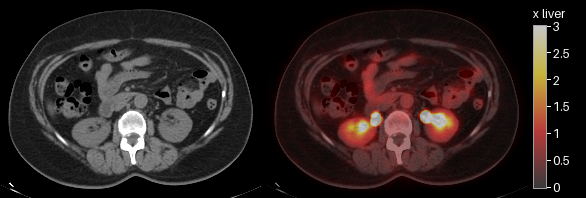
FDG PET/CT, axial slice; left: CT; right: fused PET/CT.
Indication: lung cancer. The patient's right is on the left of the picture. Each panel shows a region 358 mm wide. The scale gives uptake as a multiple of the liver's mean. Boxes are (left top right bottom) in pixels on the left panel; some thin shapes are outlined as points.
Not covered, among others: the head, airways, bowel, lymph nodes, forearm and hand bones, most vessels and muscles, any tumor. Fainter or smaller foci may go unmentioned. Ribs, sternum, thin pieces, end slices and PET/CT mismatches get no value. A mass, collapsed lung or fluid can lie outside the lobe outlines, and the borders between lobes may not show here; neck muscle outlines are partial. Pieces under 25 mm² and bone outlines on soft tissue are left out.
The slice passes through the abdomen.
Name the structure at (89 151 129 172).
Right deep back muscles, mean uptake 0.3 times the liver's.
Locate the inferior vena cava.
At (115 100 126 110).
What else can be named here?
Right kidney: (72 118 109 145); mean uptake 1.3 times the liver's
Vertebrae (parts of two levels): (119 111 145 147) and (121 138 126 148) and (123 143 141 163); mean uptake 0.7 times the liver's
Right psoas: (113 128 118 142)
Left rib: (205 126 212 135)
Aorta: (134 93 147 107)
Right rib: (55 133 65 144)
Left kidney: (158 109 191 141); mean uptake 1.4 times the liver's
Left deep back muscles: (137 145 174 169); mean uptake 0.3 times the liver's
Liver: (48 104 52 112)
Left psoas: (148 121 152 134)
Increased uptake in or close to the left kidney lies at (154 110 184 129); peak above 3 times the liver's mean, the top of the scale. Increased uptake in or close to the right kidney lies at (90 121 102 133) and (104 112 115 125); brightest of these: peak above 3 times the liver's mean, the top of the scale.